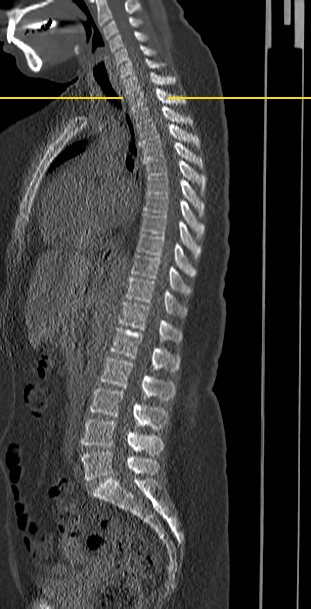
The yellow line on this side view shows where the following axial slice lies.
The line crosses the T1 vertebral body.
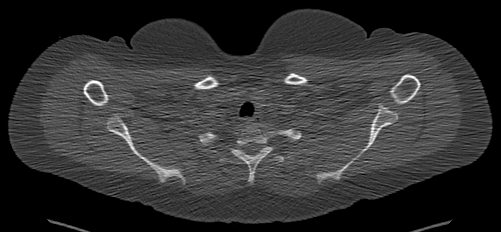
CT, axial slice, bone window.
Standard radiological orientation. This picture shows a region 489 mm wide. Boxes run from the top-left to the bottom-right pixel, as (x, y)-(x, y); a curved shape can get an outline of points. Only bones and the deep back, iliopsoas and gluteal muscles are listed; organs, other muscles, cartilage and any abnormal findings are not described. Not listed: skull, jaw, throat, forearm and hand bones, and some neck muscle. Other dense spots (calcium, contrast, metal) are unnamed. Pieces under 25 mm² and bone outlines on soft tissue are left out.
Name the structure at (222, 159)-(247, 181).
Right paraspinal muscles.
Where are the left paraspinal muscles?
At (258, 159)-(284, 183).
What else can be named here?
Left humerus: (389, 74)-(420, 112)
Right scapula: outline (115, 114) (122, 116) (135, 146) (143, 155) (179, 168) (183, 180) (176, 176) (160, 180) (122, 137) (108, 130) (106, 122)
Part of T2: (274, 156)-(282, 161)
Right clavicle: (194, 76)-(219, 89)
Right rib 1: (198, 133)-(216, 143)
Right humerus: (83, 80)-(109, 107)
Left rib 1: (272, 128)-(301, 140)
Left scapula: outline (381, 104) (398, 113) (396, 121) (383, 127) (373, 144) (339, 177) (320, 180) (319, 172) (340, 167) (366, 144) (370, 122)
Left clavicle: (282, 73)-(307, 84)
Left rib 2: (285, 152)-(293, 156)
T1: outline (266, 147) (271, 147) (271, 151) (257, 162) (253, 173) (253, 183) (249, 183) (248, 164) (232, 154) (232, 148) (241, 150) (245, 155) (256, 156) and (237, 127)-(267, 144)